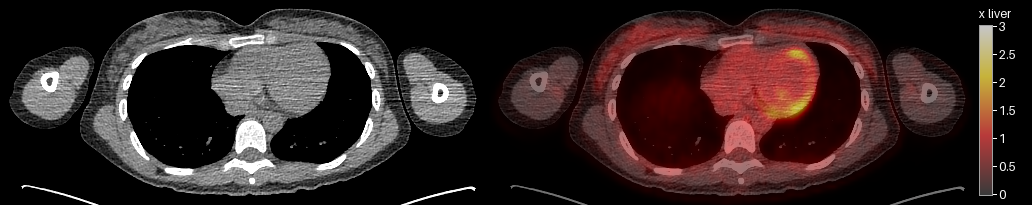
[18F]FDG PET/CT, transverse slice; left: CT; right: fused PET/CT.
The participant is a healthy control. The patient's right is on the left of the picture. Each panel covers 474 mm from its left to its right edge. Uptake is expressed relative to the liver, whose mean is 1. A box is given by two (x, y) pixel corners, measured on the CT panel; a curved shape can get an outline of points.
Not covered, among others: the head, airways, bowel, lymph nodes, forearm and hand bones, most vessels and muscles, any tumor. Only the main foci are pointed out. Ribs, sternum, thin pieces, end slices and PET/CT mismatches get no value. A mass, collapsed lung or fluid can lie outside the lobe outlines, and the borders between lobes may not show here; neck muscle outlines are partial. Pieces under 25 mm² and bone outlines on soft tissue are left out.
Chest.
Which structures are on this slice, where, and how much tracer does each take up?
[{"structure": "lower lobe of the left lung", "location": "(271, 54)-(371, 162)", "uptake": "about 0.3 x liver"}, {"structure": "lower lobe of the right lung", "location": "(126, 77)-(242, 167)", "uptake": "about 0.4 x liver"}, {"structure": "middle lobe of the right lung", "location": "(131, 45)-(227, 87)", "uptake": "about 0.2 x liver"}, {"structure": "upper lobe of the left lung", "location": "(318, 42)-(353, 69)"}, {"structure": "heart muscle", "location": "outline (302, 42) (315, 43) (323, 49) (329, 60) (329, 81) (323, 97) (310, 110) (291, 113) (271, 97) (267, 78) (274, 65) (294, 45)", "uptake": "up to 2.3 x liver"}, {"structure": "right atrium", "location": "(213, 68)-(260, 107)", "uptake": "about 0.9 x liver"}, {"structure": "left ventricle", "location": "(276, 48)-(323, 104)", "uptake": "about 1.0 x liver"}, {"structure": "right ventricle", "location": "(231, 45)-(293, 82)", "uptake": "about 0.9 x liver"}, {"structure": "aorta", "location": "(263, 113)-(284, 133)", "uptake": "about 0.9 x liver"}, {"structure": "left paraspinal muscles", "location": "(256, 168)-(304, 184)", "uptake": "about 0.4 x liver"}, {"structure": "right paraspinal muscles", "location": "(207, 168)-(247, 184)", "uptake": "about 0.4 x liver"}, {"structure": "left humerus", "location": "(432, 83)-(448, 102)", "uptake": "about 0.2 x liver"}, {"structure": "right humerus", "location": "(41, 72)-(58, 91)", "uptake": "about 0.2 x liver"}, {"structure": "sternum", "location": "(230, 34)-(263, 47)"}, {"structure": "vertebra", "location": "(236, 122)-(266, 153) and (224, 159)-(273, 173)", "uptake": "about 0.8 x liver"}, {"structure": "right ribs", "location": "(165, 38)-(190, 48) and (133, 54)-(146, 67) and (124, 75)-(130, 88) and (119, 100)-(126, 119) and (131, 132)-(149, 159) and (165, 168)-(192, 174)"}, {"structure": "left ribs", "location": "(342, 43)-(358, 53) and (365, 63)-(373, 77) and (373, 91)-(380, 110) and (358, 118)-(372, 145) and (317, 155)-(344, 168)"}]